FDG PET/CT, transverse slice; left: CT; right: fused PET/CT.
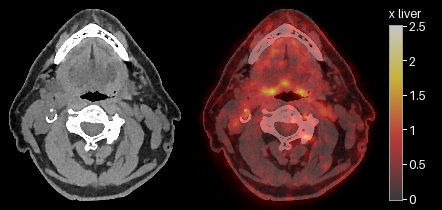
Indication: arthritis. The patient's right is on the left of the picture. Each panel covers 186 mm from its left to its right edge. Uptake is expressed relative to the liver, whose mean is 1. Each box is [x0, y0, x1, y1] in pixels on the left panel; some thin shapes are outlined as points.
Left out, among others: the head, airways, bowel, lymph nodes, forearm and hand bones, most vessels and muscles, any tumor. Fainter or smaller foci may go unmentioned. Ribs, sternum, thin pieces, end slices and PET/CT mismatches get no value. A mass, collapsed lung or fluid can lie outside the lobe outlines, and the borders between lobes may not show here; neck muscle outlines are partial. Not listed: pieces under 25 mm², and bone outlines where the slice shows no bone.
Level of the middle cervical spine.
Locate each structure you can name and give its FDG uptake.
[{"structure": "cervical vertebra", "location": "[65, 105, 124, 152]", "uptake": "mean uptake 0.6 times the liver's"}]
Focal uptake at the level of the middle of the neck, right of the midline, in front of the spine, at [70, 88, 81, 94]: peak uptake 2.0 times the liver's mean. There is a focus of increased uptake at the level of the middle of the neck, near the midline, in front of the spine (peak uptake 1.7 times the liver's mean), at [87, 81, 93, 85]. There is a focus of increased uptake at the level of the middle of the neck, left of the midline, in front of the spine (peak uptake 1.7 times the liver's mean), at [103, 90, 111, 95].